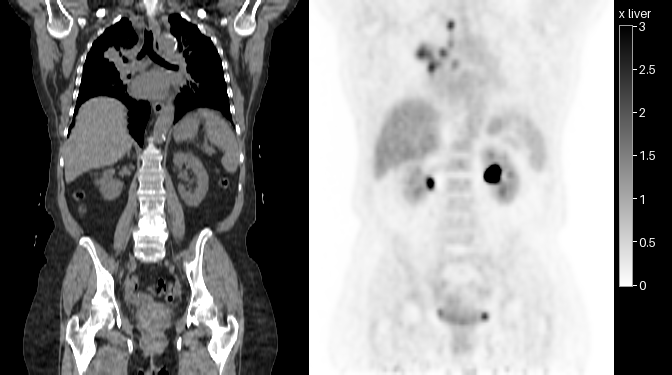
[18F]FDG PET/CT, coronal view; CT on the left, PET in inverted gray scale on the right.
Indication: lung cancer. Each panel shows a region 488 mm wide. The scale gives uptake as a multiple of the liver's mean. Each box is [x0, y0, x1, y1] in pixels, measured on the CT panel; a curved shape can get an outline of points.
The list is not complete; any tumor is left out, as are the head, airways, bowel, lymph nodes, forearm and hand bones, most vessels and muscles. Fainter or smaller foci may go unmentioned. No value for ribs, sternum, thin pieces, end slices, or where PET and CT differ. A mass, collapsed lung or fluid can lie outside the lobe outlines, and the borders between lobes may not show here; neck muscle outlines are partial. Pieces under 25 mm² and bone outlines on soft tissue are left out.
The plane lies in the middle of the trunk.
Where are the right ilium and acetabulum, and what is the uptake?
Outline 80,237 89,237 100,265 111,275 113,296 120,319 120,327 117,324 112,324 113,316 104,305 95,305 92,302 97,293 97,272 90,253 85,246 80,246; mean uptake 0.5 times the liver's.
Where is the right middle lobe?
At [112, 69, 117, 74].
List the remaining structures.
Pancreas: [205, 147, 213, 155]
Pulmonary artery: [123, 62, 145, 74] and [167, 53, 180, 61]
Right ribs: [113, 16, 120, 24] and [98, 28, 102, 33] and [88, 44, 90, 49] and [81, 56, 85, 61] and [78, 66, 81, 74] and [76, 78, 80, 83] and [73, 91, 77, 99] and [69, 109, 73, 115] and [64, 128, 67, 136] and [60, 156, 63, 165]
Left gluteus medius: [204, 237, 239, 315]; mean uptake 0.2 times the liver's
Left ribs: [181, 12, 188, 21] and [198, 25, 205, 33] and [211, 37, 215, 43] and [218, 47, 222, 55] and [222, 62, 226, 68] and [225, 75, 229, 80] and [227, 87, 232, 96] and [230, 106, 234, 115] and [236, 125, 239, 133] and [240, 153, 243, 161] and [239, 184, 240, 190]
Right upper lobe: outline 121,19 127,19 130,22 134,33 137,34 135,43 128,40 127,36 125,37 126,43 124,43 124,36 116,37 116,40 120,41 120,43 110,40 101,50 101,58 104,62 107,62 108,66 113,66 111,71 88,71 87,74 83,74 86,59 94,41 97,40 99,34 104,33 106,28 111,28; mean uptake 0.2 times the liver's
Right gluteus minimus: [78, 269, 96, 315]
Right iliopsoas: [97, 247, 115, 274]; mean uptake 0.3 times the liver's
Left scapula: [222, 19, 225, 24]
Right scapula: [79, 19, 84, 24]
Right lower lobe: outline 88,72 112,72 115,86 117,86 118,78 121,84 119,90 123,94 128,94 134,100 145,100 149,106 149,111 142,131 142,143 139,143 132,130 132,116 136,115 136,112 133,111 134,106 130,105 128,108 121,99 116,99 115,96 89,96 88,99 84,99 83,102 79,103 75,111 81,81 83,75 87,75 and [69, 122, 73, 127]; mean uptake 0.3 times the liver's
Left upper lobe: [169, 16, 222, 74]; mean uptake 0.2 times the liver's
Right kidney: [99, 169, 122, 199]; mean uptake 1.1 times the liver's
Left inferior pubic (ischiopubic) ramus and ischium: [177, 337, 180, 349]
Left lower lobe: [175, 72, 231, 121]; mean uptake 0.3 times the liver's
Left ilium and acetabulum: [187, 228, 212, 327]; mean uptake 0.4 times the liver's
Left iliacus: [187, 241, 194, 258]
Left femur: [195, 303, 237, 374]; mean uptake 0.2 times the liver's
Left psoas: [165, 175, 183, 236]; mean uptake 0.2 times the liver's
Right adrenal gland: [124, 150, 130, 155]
Left atrium: [134, 72, 166, 99]; mean uptake 0.8 times the liver's
Right femur: [66, 303, 112, 374]; mean uptake 0.2 times the liver's
Liver: [64, 97, 131, 183]; here 1.1 times the whole liver's mean
Left gluteus minimus: outline 206,278 210,281 211,286 214,287 214,290 220,297 223,311 221,311 218,305 216,305 214,297 211,296 206,283
Left kidney: [173, 153, 207, 205]; mean uptake 1.0 times the liver's
Right humerus: [46, 0, 72, 36]; mean uptake 0.4 times the liver's
Left clavicle: [198, 9, 205, 18]
Aorta: [153, 103, 174, 143] and [161, 34, 175, 52]; mean uptake 0.7 times the liver's
Right clavicle: [97, 9, 104, 15]
Right inferior pubic (ischiopubic) ramus: [127, 341, 131, 352]
Vertebrae (parts of 8 levels): [143, 0, 156, 2] and [146, 3, 155, 15] and [145, 144, 158, 152] and [140, 156, 161, 171] and [138, 175, 164, 193] and [140, 197, 164, 215] and [138, 216, 165, 233] and [134, 231, 166, 249]; mean uptake 0.6 times the liver's
Right gluteus medius: [62, 247, 88, 321]; mean uptake 0.3 times the liver's
Left humerus: [234, 0, 260, 33]; mean uptake 0.2 times the liver's
Right psoas: [114, 181, 136, 249]; mean uptake 0.3 times the liver's
Sacrum: [135, 250, 164, 261]
Spleen: [196, 109, 238, 171]; mean uptake 0.7 times the liver's
Stomach: [173, 116, 199, 143]; mean uptake 0.9 times the liver's
On PET there is increased uptake at [175, 166, 192, 183], in or next to the left kidney (peak over 3 x liver, where the scale ends). On PET there is increased uptake at [117, 178, 124, 190], in or next to the right kidney (peak over 3 x liver, where the scale ends).
A focus of increased uptake lies in the chest, right of the midline, next to the pulmonary artery, at [108, 47, 126, 71]; peak uptake 2.4 times the liver's mean. A focus of increased uptake lies in the lower neck or upper chest, right of the midline, at [138, 22, 144, 30]; peak uptake 2.3 times the liver's mean. Focal uptake in the chest, right of the midline, at [131, 50, 137, 55]: peak uptake 1.9 times the liver's mean.
There is also increased uptake at [173, 316, 177, 318] (peak uptake 2.3 times the liver's mean).